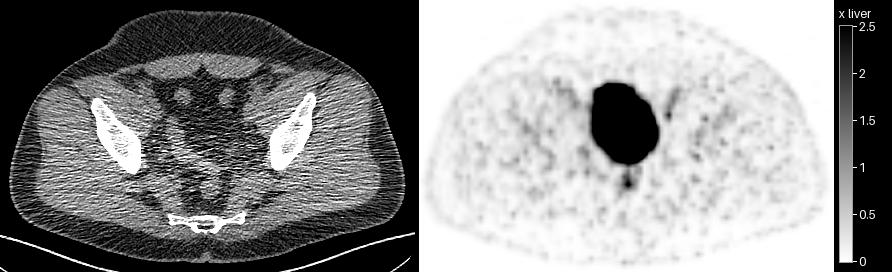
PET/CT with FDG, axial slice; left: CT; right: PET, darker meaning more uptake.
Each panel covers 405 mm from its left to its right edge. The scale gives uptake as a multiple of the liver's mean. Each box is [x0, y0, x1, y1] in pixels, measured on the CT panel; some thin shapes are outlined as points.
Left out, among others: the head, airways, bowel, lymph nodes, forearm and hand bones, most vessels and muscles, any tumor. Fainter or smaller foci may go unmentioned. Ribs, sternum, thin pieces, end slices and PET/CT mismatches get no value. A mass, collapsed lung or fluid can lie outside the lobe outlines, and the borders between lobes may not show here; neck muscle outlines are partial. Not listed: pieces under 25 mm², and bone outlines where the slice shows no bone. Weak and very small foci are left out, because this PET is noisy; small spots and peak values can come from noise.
Pelvis.
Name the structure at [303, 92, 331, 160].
Left gluteus minimus, about 0.3 x liver.
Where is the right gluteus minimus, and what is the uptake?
Outline 74,101 82,103 94,139 116,168 92,159 78,145 69,122 69,108; about 0.3 x liver.
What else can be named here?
Right iliac artery: [137, 85, 151, 96]
Left gluteus medius: [291, 86, 368, 185]; about 0.2 x liver
Right gluteus maximus: [38, 174, 168, 236]; about 0.2 x liver
Right gluteus medius: [38, 105, 91, 184]; about 0.3 x liver
Right iliac bone: [90, 98, 140, 173]; about 0.5 x liver
Left iliopsoas muscle: [255, 71, 316, 130]; about 0.3 x liver
Right iliopsoas muscle: [84, 77, 148, 131]; about 0.3 x liver
Left iliac bone: [269, 92, 316, 170]; about 0.6 x liver
Right iliac vein: [147, 97, 160, 119]
Left iliac vein: [243, 98, 257, 120]
Sacrum: [169, 212, 243, 233]; about 0.3 x liver
Left iliac artery: [252, 85, 263, 99]
Left gluteus maximus: outline 368,161 376,172 376,187 360,201 294,217 257,236 244,233 244,223 275,198 288,192 328,185; about 0.2 x liver
There is increased uptake outside the named organs at [206, 179, 211, 186] (peak above the display maximum of 2.5 x liver). Uptake is also increased at [172, 83, 239, 165] (peak above the display maximum of 2.5 x liver).